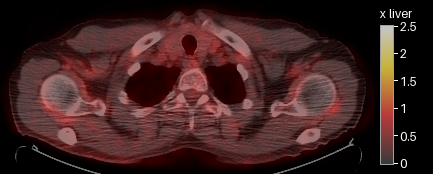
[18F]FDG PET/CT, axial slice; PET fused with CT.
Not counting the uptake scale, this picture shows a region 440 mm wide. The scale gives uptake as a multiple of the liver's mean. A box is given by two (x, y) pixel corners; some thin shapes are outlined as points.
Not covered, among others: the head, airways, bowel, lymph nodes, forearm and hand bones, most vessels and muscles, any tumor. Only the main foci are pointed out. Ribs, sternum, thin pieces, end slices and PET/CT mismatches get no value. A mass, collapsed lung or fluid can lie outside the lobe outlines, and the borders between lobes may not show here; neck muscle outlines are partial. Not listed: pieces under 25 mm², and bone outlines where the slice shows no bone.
Lower neck and top of the chest.
| Structure | Location | Uptake |
|---|---|---|
| upper lobe of the left lung | (207, 65)-(244, 102) | about 0.2 x liver |
| upper lobe of the right lung | (128, 65)-(178, 105) | about 0.2 x liver |
| left lobe of the thyroid | (189, 28)-(209, 57) | - |
| right lobe of the thyroid | (166, 27)-(188, 53) | about 0.4 x liver |
| left paraspinal muscles | (196, 110)-(216, 132) | about 0.3 x liver |
| right paraspinal muscles | (162, 109)-(186, 130) | about 0.3 x liver |
| left clavicle | outline (206, 23) (239, 37) (249, 49) (250, 54) (247, 58) | - |
| right clavicle | (131, 33)-(161, 56) | - |
| left humerus | (295, 74)-(335, 115) | about 0.2 x liver |
| right humerus | (41, 74)-(79, 114) | about 0.2 x liver |
| left scapula | (271, 98)-(306, 116) and (298, 128)-(320, 142) | about 0.3 x liver |
| right scapula | (68, 97)-(105, 115) and (57, 128)-(75, 143) | about 0.4 x liver |
| vertebrae (parts of two levels) | (178, 69)-(206, 91) and (164, 94)-(184, 110) and (198, 95)-(207, 103) and (207, 105)-(219, 115) and (190, 117)-(192, 127) | about 0.5 x liver |
| right ribs | (128, 56)-(139, 75) and (162, 91)-(175, 102) and (120, 92)-(128, 103) and (133, 107)-(153, 116) | - |
| left ribs | (237, 65)-(247, 79) and (242, 100)-(251, 108) and (218, 103)-(229, 114) | - |